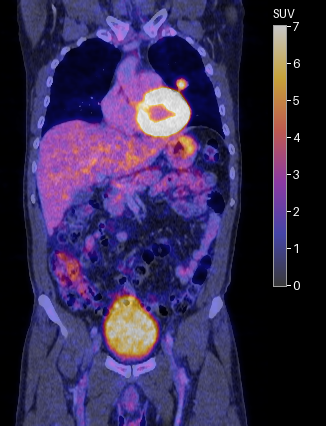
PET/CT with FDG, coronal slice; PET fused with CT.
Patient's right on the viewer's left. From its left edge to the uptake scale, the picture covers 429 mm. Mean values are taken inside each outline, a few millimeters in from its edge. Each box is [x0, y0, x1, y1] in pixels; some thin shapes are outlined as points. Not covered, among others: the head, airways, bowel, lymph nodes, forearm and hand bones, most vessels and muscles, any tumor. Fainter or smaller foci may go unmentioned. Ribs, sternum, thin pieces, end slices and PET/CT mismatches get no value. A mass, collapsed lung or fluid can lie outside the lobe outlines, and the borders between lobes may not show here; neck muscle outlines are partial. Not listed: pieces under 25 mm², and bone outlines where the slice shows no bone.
The plane lies in the middle of the trunk.
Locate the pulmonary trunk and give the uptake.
At [139, 73, 160, 93]; mean SUV 2.5.
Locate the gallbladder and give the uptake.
At [72, 190, 93, 204]; mean SUV 1.4.
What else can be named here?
Left femoral artery: [179, 368, 183, 374]
Upper lobe of the left lung: [148, 36, 219, 125]; mean SUV 0.7
Left iliopsoas muscle: [175, 306, 208, 371]; mean SUV 0.8
Middle lobe of the right lung: [42, 88, 107, 130]; mean SUV 0.9
Right iliopsoas muscle: [58, 310, 90, 378]; mean SUV 0.8
Left clavicle: [143, 9, 166, 37]; mean SUV 1.4
Aorta: [117, 56, 142, 104]; mean SUV 2.4
Right external iliac artery: [91, 327, 95, 333]
Pancreas: [103, 188, 127, 217] and [129, 171, 160, 185]; mean SUV 2.4
Heart muscle: outline 156,90 170,90 184,99 189,107 189,119 184,127 175,132 164,132 163,134 145,132 143,130 139,121 138,109 146,114 149,123 155,128 174,128 182,119 182,107 175,98 164,97 158,100 151,100 149,94; above the display maximum of SUV 7
Right gluteus minimus: [42, 313, 52, 335]
Left ribs: [162, 28, 175, 35] and [186, 38, 191, 42] and [198, 49, 204, 55] and [206, 64, 211, 74] and [215, 88, 219, 97] and [219, 105, 224, 113] and [223, 124, 228, 134] and [228, 145, 233, 153] and [230, 167, 233, 177] and [230, 199, 233, 205]
Right iliac bone: outline 40,295 46,295 50,300 50,305 56,313 60,324 66,330 66,335 62,335 59,325 49,318 46,310 40,305 38,301; mean SUV 1.4
Portal or splenic vein: [110, 182, 146, 192] and [96, 173, 104, 183]
Upper lobe of the right lung: [51, 39, 118, 93]; mean SUV 0.6
Left ventricle: [139, 98, 182, 128]; above the display maximum of SUV 7
Liver: [35, 120, 177, 235]; mean SUV 3.1
Right ventricle: [129, 109, 142, 130]
Left external iliac or femoral artery: [166, 330, 172, 344]
Right pubis: [105, 355, 130, 376]; mean SUV 2.0
Left iliac bone: [208, 297, 222, 318]; mean SUV 1.3
Right external iliac or femoral vein: [93, 334, 100, 350]
Lower lobe of the left lung: [201, 118, 222, 134]
Left pubis: [132, 358, 155, 376]; mean SUV 2.1
Right atrium: [100, 83, 134, 130]; mean SUV 2.5
Stomach with its contents: [165, 135, 196, 168]; mean SUV 3.8
Left external iliac or femoral vein: [161, 340, 175, 372]; mean SUV 1.6
Right clavicle: [106, 17, 128, 40]; mean SUV 2.0
Bladder: [107, 312, 154, 361]; peak above the display maximum of SUV 7
Right ribs: [96, 30, 106, 37] and [77, 38, 84, 46] and [61, 47, 69, 53] and [51, 60, 57, 68] and [47, 77, 52, 85] and [44, 96, 48, 106] and [37, 116, 43, 127] and [34, 137, 37, 147] and [32, 161, 34, 170] and [31, 195, 34, 202]
Increased uptake in or close to the bladder lies at [104, 297, 157, 356]; peak above the display maximum of SUV 7.
A focus of increased uptake lies in the left lung field, in or next to the upper lobe of the left lung, at [176, 79, 185, 89]; peak above the display maximum of SUV 7.